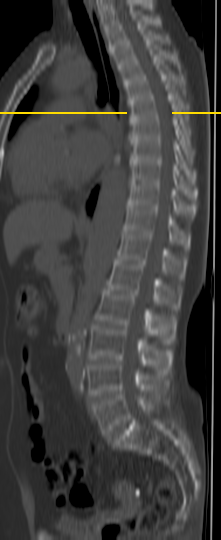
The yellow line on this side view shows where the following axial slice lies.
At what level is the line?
The slice is at T6.
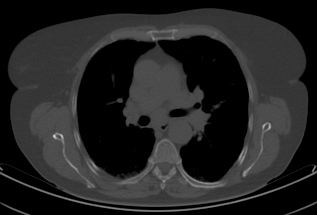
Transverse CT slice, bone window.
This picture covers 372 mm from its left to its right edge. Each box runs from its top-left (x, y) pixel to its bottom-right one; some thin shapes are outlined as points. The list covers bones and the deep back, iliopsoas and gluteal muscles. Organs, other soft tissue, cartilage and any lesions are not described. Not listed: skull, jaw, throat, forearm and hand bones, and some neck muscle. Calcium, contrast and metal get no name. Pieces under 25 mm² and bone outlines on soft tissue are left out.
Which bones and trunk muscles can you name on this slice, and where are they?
Part of T5: (161, 183) to (164, 188). The T6 vertebra is at (153, 139) to (178, 163) and (155, 173) to (170, 182). Part of T7 at (167, 168) to (175, 175) and (154, 167) to (160, 174). The left 4th rib is at (248, 82) to (252, 100). Left 5th rib: (249, 116) to (252, 131). Left 6th rib: (237, 146) to (247, 165). Left 7th rib: outline (179, 161) (183, 170) (192, 179) (202, 183) (223, 181) (224, 184) (209, 188) (198, 187) (187, 182) (177, 169). Right 3rd rib at (92, 41) to (107, 55). Right 4th rib at (72, 96) to (75, 115). Right 5th rib at (74, 131) to (80, 148). Right 6th rib: (86, 159) to (98, 175). Right 7th rib at outline (151, 158) (153, 161) (153, 167) (143, 177) (134, 183) (117, 183) (133, 178) (143, 172) (149, 165) (149, 160). The sternum is at (148, 29) to (176, 40). The left scapula is at (243, 122) to (270, 175). The right scapula is at (53, 133) to (93, 187). Left deep back muscles: (167, 179) to (191, 193). Right deep back muscles: (136, 177) to (159, 190).